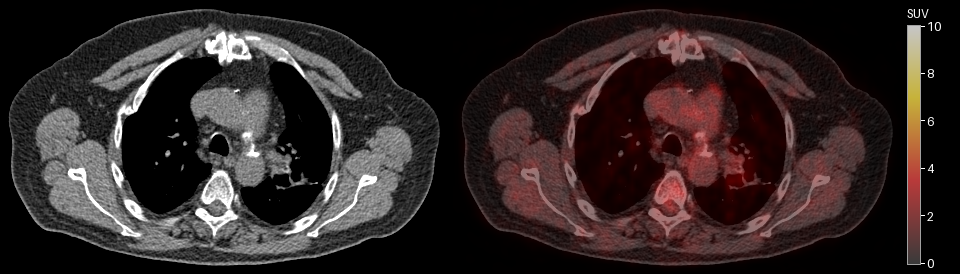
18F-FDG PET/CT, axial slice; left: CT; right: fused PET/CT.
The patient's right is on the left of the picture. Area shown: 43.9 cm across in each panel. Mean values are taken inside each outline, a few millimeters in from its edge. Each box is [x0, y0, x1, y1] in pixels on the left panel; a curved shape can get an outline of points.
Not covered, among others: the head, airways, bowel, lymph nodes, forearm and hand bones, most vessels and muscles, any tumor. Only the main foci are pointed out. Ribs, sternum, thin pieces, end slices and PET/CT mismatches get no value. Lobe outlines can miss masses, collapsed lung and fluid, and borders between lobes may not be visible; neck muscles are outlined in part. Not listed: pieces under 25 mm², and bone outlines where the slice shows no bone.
The slice passes through the chest.
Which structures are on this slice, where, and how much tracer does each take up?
[{"structure": "lower lobe of the left lung", "location": "[242, 178, 318, 223]", "uptake": "mean SUV 0.8"}, {"structure": "lower lobe of the right lung", "location": "[151, 209, 164, 212]"}, {"structure": "upper lobe of the left lung", "location": "[271, 64, 332, 191] and [278, 183, 289, 186]", "uptake": "mean SUV 0.7"}, {"structure": "upper lobe of the right lung", "location": "[123, 58, 218, 211]", "uptake": "mean SUV 0.7"}, {"structure": "aorta", "location": "[209, 89, 241, 126] and [236, 153, 264, 186]", "uptake": "mean SUV 1.8"}, {"structure": "pulmonary artery", "location": "[243, 96, 262, 131]"}, {"structure": "left paraspinal muscles", "location": "[220, 223, 253, 245]", "uptake": "mean SUV 1.1"}, {"structure": "right paraspinal muscles", "location": "[176, 220, 210, 240]", "uptake": "mean SUV 0.9"}, {"structure": "left scapula", "location": "outline 364,175 374,176 376,179 359,190 355,203 347,211 322,225 315,236 309,235 308,233 335,217 352,203 359,182"}, {"structure": "right scapula", "location": "outline 78,168 82,168 85,172 87,189 93,199 116,220 138,235 123,234 120,226 92,202 83,183 68,174 70,169"}, {"structure": "sternum", "location": "[208, 32, 249, 62]"}, {"structure": "vertebra", "location": "[202, 172, 233, 208] and outline 199,209 204,209 211,216 221,216 228,210 232,210 239,217 220,225 214,234 211,226 196,214", "uptake": "mean SUV 2.4"}, {"structure": "right ribs", "location": "outline 177,53 178,57 168,63 150,81 139,105 135,109 132,108 137,92 149,75 160,64 and [114, 109, 121, 146] and [112, 163, 122, 188] and [125, 200, 147, 220] and [167, 218, 177, 223]"}, {"structure": "left ribs", "location": "[283, 53, 305, 78] and [333, 113, 339, 148] and [323, 173, 336, 202] and [285, 215, 315, 234]"}]